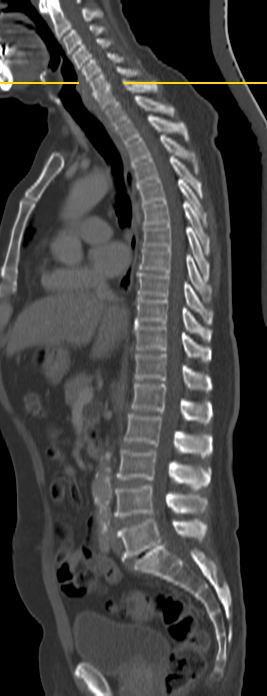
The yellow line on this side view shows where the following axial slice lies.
The slice is at C6.
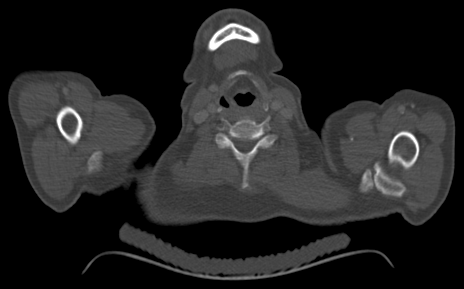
Axial CT, bone window.
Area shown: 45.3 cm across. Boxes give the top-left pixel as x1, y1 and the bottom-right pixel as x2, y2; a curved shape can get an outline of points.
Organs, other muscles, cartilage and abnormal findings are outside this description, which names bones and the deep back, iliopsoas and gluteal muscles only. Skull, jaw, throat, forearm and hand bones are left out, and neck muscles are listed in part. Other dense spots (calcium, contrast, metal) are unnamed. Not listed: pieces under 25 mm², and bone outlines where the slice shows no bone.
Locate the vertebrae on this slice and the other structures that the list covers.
Labeled structures:
- C6: x1=218 y1=117 x2=270 y2=137
- Part of C7: outline 218,132 225,135 236,150 243,154 250,152 266,135 276,135 270,145 260,145 248,162 245,187 243,165 230,147 217,144 215,137
- Left clavicle: x1=359 y1=170 x2=373 y2=191
- Left humerus: x1=385 y1=131 x2=418 y2=171
- Right humerus: x1=57 y1=106 x2=83 y2=145
- Left scapula: x1=373 y1=163 x2=405 y2=197
- Right scapula: x1=86 y1=151 x2=101 y2=173
- Left paraspinal muscles (part): x1=252 y1=157 x2=279 y2=184
- Right paraspinal muscles (part): x1=206 y1=152 x2=236 y2=179